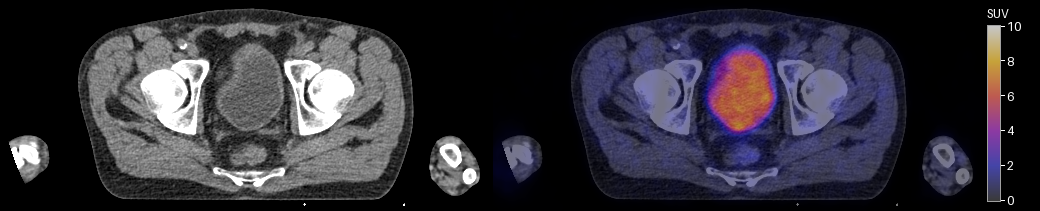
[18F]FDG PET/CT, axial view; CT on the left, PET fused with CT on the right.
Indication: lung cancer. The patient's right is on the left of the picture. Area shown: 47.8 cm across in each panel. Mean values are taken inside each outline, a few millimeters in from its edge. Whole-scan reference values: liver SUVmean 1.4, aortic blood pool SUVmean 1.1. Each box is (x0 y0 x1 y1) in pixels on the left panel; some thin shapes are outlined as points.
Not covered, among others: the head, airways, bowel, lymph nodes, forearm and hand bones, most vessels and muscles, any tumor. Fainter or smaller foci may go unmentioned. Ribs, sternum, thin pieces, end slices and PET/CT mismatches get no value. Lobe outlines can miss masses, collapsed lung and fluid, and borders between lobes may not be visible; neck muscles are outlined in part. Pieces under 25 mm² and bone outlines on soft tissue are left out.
The slice passes through the pelvis.
Bladder (217 44 282 119): SUV up to 7.5 here. Left external iliac or femoral artery at (304 41 314 51). The right external iliac or femoral artery is at (176 39 186 48). The left external iliac or femoral vein is at (293 46 305 57). Right external iliac or femoral vein at (186 43 198 55). Left gluteus maximus, (284 126 398 186), mean SUV 0.7. Right gluteus maximus, (104 126 221 185), mean SUV 0.7. Left gluteus medius (356 78 397 138): mean SUV 0.8. Right gluteus medius (89 67 128 125): mean SUV 0.7. Left gluteus minimus outline 366,59 374,70 374,102 354,123 346,125 347,115 363,95 366,83 363,64: mean SUV 0.9. The right gluteus minimus is at outline 118,89 121,89 132,103 148,113 152,122 138,117 118,103 115,97. Left iliopsoas muscle (316 35 348 63): mean SUV 0.7. The right iliopsoas muscle is at (144 36 172 58), mean SUV 0.8. The left pelvic bone around the acetabulum is at (284 59 340 134), mean SUV 0.9. Right pelvic bone around the acetabulum (156 59 208 134): mean SUV 0.9. Coccyx or lowest sacrum (213 167 283 186): mean SUV 0.8. The left femur is at (308 68 354 113), mean SUV 0.7. Right femur, (140 68 186 114), mean SUV 0.8.